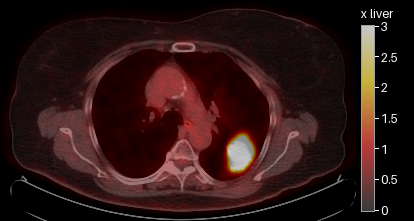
18F-FDG PET/CT, transverse slice; PET fused with CT.
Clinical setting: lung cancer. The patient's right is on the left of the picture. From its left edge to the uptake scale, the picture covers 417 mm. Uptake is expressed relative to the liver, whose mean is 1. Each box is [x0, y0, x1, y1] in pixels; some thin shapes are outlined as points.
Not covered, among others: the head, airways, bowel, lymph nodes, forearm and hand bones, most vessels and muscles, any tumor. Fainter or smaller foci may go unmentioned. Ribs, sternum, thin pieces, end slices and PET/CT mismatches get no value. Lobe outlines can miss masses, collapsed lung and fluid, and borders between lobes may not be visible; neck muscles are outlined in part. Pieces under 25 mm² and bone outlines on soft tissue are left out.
The slice passes through the chest.
| Structure | Location | Uptake |
|---|---|---|
| left lower lobe | [200, 144, 239, 180] | mean uptake 0.3 times the liver's |
| right lower lobe | [109, 127, 176, 177] | mean uptake 0.3 times the liver's |
| left upper lobe | [175, 53, 268, 154] | mean uptake 0.3 times the liver's |
| right upper lobe | [92, 50, 174, 157] | mean uptake 0.3 times the liver's |
| aorta | [156, 67, 185, 97] and [188, 123, 212, 149] | mean uptake 0.8 times the liver's |
| pulmonary artery | [196, 110, 202, 116] | - |
| left deep back muscles | [186, 176, 204, 189] | - |
| right deep back muscles | [154, 176, 177, 189] | - |
| left scapula | [254, 131, 297, 180] | - |
| right scapula | outline 64,127 71,131 73,144 76,150 104,172 106,177 98,176 98,170 91,163 77,154 73,148 69,135 61,130 61,128 | - |
| sternum | [172, 42, 194, 52] | - |
| vertebrae (parts of two levels) | [171, 140, 194, 159] and [185, 167, 194, 170] and [169, 168, 192, 186] and [157, 174, 166, 180] and [196, 175, 205, 182] | mean uptake 0.6 times the liver's |
| right ribs | [86, 99, 91, 114] and [89, 124, 98, 150] and outline 168,154 170,156 168,166 155,180 128,184 114,177 108,170 108,168 125,178 145,178 164,164 | - |
| left ribs | [250, 75, 259, 86] and [268, 98, 273, 107] and [270, 111, 275, 126] and [259, 133, 270, 163] and [193, 157, 211, 182] | - |
Focal uptake in the left lung field, in or next to the left upper lobe, at [226, 133, 255, 172]: peak over 3 x liver, where the scale ends.